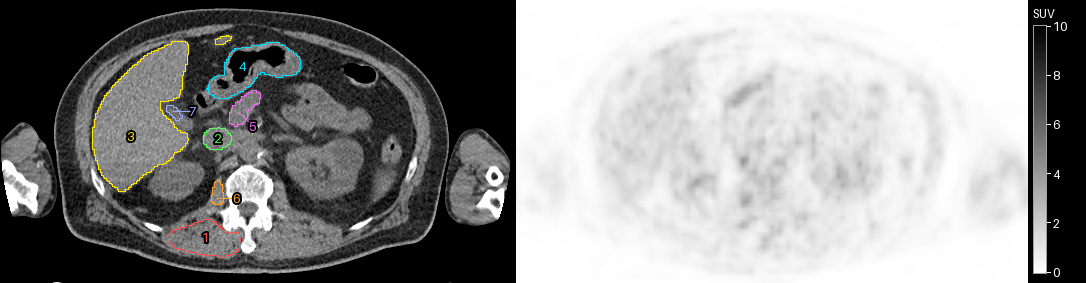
18F-FDG PET/CT, axial slice; CT on the left, PET in inverted gray scale on the right.
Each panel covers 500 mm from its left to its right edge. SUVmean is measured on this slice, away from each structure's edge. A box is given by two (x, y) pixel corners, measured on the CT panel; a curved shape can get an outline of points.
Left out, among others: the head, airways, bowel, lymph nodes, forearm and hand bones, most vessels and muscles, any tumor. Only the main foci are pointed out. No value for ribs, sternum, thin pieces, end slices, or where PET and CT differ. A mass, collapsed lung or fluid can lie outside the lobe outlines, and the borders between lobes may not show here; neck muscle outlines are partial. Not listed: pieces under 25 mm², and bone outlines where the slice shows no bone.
Abdomen.
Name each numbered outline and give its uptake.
1: right paraspinal muscles, mean SUV 0.8
2: IVC, mean SUV 1.3, similar to the liver
3: liver, mean SUV 1.4
4: stomach with its contents, mean SUV 0.8, below the liver
5: pancreas, mean SUV 1.6, similar to the liver
6: right psoas muscle
7: gallbladder
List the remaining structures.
Left adrenal: (274, 135)-(293, 141)
Left kidney: (286, 141)-(362, 198); mean SUV 1.7, above the liver
Right kidney: (149, 159)-(203, 200); mean SUV 1.8, above the liver
Spleen: (375, 172)-(393, 198)
Aorta: (238, 139)-(260, 160); mean SUV 1.6, similar to the liver
Left paraspinal muscles: (257, 219)-(334, 258); mean SUV 0.9
Left psoas muscle: (274, 179)-(288, 207)
Right humerus: (2, 161)-(37, 212); mean SUV 0.4
Vertebrae (parts of two levels): (218, 165)-(276, 229) and (234, 216)-(260, 251); mean SUV 2.0
Right ribs: (92, 168)-(103, 194) and (144, 222)-(160, 229)
Left ribs: (406, 159)-(416, 178) and (352, 218)-(371, 228)